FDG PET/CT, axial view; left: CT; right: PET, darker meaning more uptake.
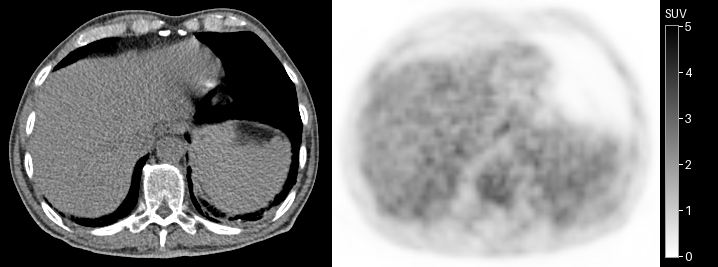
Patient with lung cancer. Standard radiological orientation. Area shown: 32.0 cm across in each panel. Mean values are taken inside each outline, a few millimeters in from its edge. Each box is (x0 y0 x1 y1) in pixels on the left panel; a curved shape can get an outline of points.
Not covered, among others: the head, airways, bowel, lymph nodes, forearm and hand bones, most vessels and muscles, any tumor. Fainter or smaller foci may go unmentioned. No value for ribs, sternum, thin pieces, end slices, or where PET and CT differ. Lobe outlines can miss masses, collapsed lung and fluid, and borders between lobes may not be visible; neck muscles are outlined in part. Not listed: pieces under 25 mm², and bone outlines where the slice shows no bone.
Level of the lung bases and upper abdomen.
| Structure | Location | Uptake |
|---|---|---|
| liver | (32 54 174 216) | SUVmean 2.0 |
| left lower lobe | outline 256,120 289,120 293,129 300,129 296,176 282,201 274,197 288,175 291,142 279,128 256,124 and (187 168 206 208) | - |
| right lower lobe | outline 144,156 148,156 140,169 136,202 128,215 100,227 78,224 72,219 94,219 113,213 126,198 135,165 | - |
| right middle lobe | outline 103,39 114,41 106,48 91,51 73,62 55,68 70,52 | - |
| spleen | (195 137 288 208) | SUVmean 2.2, similar to the liver |
| stomach | (195 125 234 156) | SUVmean 1.9, similar to the liver |
| myocardium | (184 48 223 96) | - |
| left ventricle | (195 57 216 82) | SUVmean 1.2, below the liver |
| right ventricle | (149 42 200 81) | SUVmean 1.4, below the liver |
| aorta | (157 136 183 162) | SUVmean 1.4, below the liver |
| inferior vena cava | (129 134 143 148) | - |
| left deep back muscles | (167 228 219 247) | SUVmean 1.0 |
| right deep back muscles | (115 228 157 247) | SUVmean 0.8 |
| vertebrae (parts of two levels) | (131 165 194 233) and (160 229 166 244) | SUVmean 2.5 |
| right ribs | (78 35 85 45) and (35 68 48 84) and (26 112 34 135) and (26 154 31 178) and (43 203 69 230) and (139 205 143 211) and outline 134,214 139,215 129,227 125,226 116,232 103,235 91,232 115,225 | - |
| left ribs | (284 66 297 82) and (298 105 307 124) and (300 146 305 167) and (272 194 294 221) and (192 216 239 233) | - |